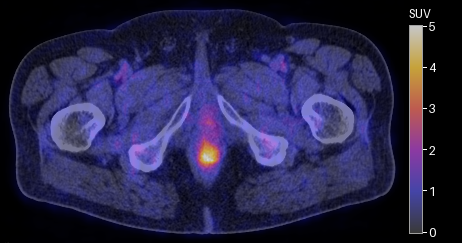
18F-FDG PET/CT, axial view; PET fused with CT.
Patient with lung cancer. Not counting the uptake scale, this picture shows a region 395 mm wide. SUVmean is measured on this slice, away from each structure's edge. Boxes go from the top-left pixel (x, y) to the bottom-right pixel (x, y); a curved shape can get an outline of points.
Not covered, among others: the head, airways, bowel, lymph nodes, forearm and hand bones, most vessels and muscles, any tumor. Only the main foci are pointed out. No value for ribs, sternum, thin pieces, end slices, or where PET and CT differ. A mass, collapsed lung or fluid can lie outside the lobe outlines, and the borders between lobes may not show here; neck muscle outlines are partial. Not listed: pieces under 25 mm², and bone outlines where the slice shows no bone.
Pelvis.
The left gluteus maximus is at (239, 146) to (370, 211), SUVmean 0.5. Right gluteus maximus (43, 155) to (176, 214): SUVmean 0.5. The left iliopsoas is at (294, 70) to (316, 96), SUVmean 0.8. The right iliopsoas is at (88, 81) to (111, 106), SUVmean 0.8. Left inferior pubic (ischiopubic) ramus and ischium, outline (217, 96) (222, 96) (256, 131) (283, 137) (288, 142) (285, 158) (275, 165) (256, 161) (249, 143) (227, 121), SUVmean 1.0. The right inferior pubic (ischiopubic) ramus and ischium are at outline (189, 96) (185, 118) (166, 143) (160, 164) (149, 171) (135, 168) (129, 159) (131, 146) (153, 140), SUVmean 1.0. Left femur (301, 94) to (354, 143): SUVmean 0.7. Right femur, (50, 103) to (104, 151), SUVmean 0.5.
There is increased uptake outside the named organs at (202, 151) to (214, 162) (peak above SUV 5, the top of the scale).